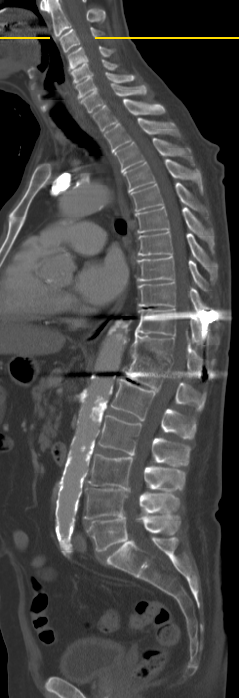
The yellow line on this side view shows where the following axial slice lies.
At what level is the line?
The slice is at C3.
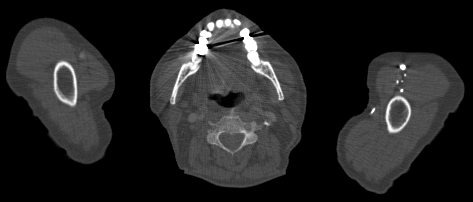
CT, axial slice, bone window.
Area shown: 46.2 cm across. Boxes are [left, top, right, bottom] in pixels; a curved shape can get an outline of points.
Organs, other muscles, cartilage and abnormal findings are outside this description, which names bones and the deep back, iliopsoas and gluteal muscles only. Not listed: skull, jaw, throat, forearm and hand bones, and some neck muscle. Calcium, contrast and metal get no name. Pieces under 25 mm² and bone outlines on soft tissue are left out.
| Structure | Location |
|---|---|
| C3 vertebra | [207, 116, 260, 153] |
| left humerus | [385, 89, 411, 134] |
| right humerus | [53, 59, 77, 107] |